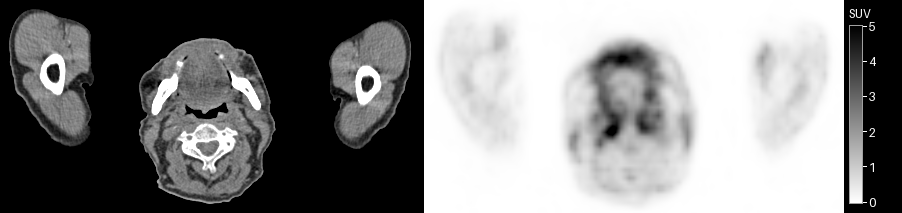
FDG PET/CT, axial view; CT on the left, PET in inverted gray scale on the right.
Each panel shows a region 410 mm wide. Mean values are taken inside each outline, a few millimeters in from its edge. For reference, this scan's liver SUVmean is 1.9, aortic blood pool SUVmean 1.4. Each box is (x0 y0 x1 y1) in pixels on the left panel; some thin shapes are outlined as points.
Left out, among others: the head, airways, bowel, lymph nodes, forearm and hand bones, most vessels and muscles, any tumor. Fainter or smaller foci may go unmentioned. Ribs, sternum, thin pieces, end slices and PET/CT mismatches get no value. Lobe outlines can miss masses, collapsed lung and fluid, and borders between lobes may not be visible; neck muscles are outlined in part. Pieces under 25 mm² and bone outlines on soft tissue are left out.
Level of the upper cervical spine.
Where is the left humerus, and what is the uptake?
At (355 66 380 105); SUVmean 0.6.
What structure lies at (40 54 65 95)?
Right humerus, SUVmean 0.5.
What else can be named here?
Cervical vertebra: (178 124 237 171); SUVmean 1.2
Increased uptake at the level of the upper neck, near the midline, next to the spine covers (167 46 237 146) (peak above SUV 5, the top of the scale).